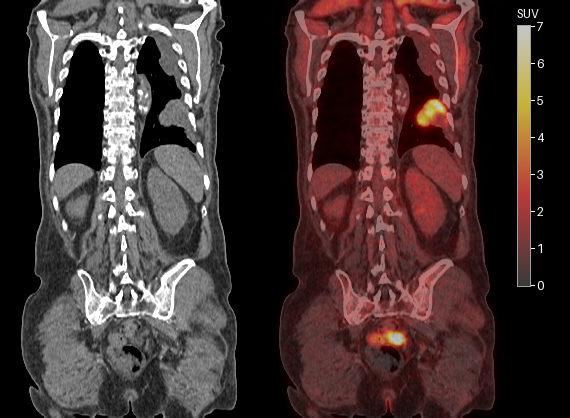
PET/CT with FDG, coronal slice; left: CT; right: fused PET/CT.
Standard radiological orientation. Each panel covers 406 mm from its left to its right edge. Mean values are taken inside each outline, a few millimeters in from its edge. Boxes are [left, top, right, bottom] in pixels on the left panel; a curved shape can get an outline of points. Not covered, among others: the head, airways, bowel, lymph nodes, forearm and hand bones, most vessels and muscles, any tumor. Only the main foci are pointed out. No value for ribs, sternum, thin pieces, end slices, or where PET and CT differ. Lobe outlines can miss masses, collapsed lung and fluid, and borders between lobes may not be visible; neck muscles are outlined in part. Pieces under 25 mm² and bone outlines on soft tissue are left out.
The plane lies in the back part of the trunk.
Urinary bladder [112, 330, 147, 346]: peak above SUV 7, the top of the scale. Left kidney [148, 167, 187, 233]: SUVmean 1.9, above the liver. Right kidney: [66, 195, 88, 216]. Liver [54, 163, 92, 198]: SUVmean 1.3. Left lower lobe [136, 49, 179, 111] and outline 150,118 152,118 152,129 154,126 161,131 181,129 183,138 194,146 194,151 189,149 187,145 182,145 181,141 183,139 179,136 179,141 176,138 175,141 158,143 149,147 143,155 140,155 142,133 146,120: SUVmean 0.6, below the liver. Right lower lobe, [54, 64, 103, 170], SUVmean 0.4, well below the liver. Left upper lobe: [143, 37, 158, 57]. Right upper lobe, [68, 43, 100, 76], SUVmean 0.5, well below the liver. Spleen [153, 146, 202, 201]: SUVmean 1.5, above the liver. Aorta at [137, 79, 149, 115]. The left deep back muscles are at [128, 221, 154, 276] and [123, 6, 140, 36], SUVmean 1.1 away from the focus. Right deep back muscles, [89, 221, 119, 284] and [100, 9, 117, 38], SUVmean 1.0. Left gluteus maximus [167, 309, 221, 408]: SUVmean 0.7. Right gluteus maximus, [40, 292, 100, 408], SUVmean 0.8. The left gluteus medius is at [175, 266, 210, 327], SUVmean 0.9. The right gluteus medius is at [71, 276, 84, 306], SUVmean 0.9. Left ilium, [155, 259, 194, 320], SUVmean 1.4. The right ilium is at [77, 270, 102, 323], SUVmean 1.4. Sacrum, [98, 285, 155, 323], SUVmean 1.3. The left clavicle is at [183, 0, 189, 3]. Left scapula outline 198,0 213,0 215,5 203,15 196,30 199,51 199,95 197,102 194,102 194,97 198,91 196,78 198,65 197,43 191,31 173,26 174,24 190,24 202,14 203,6 198,3: SUVmean 0.8. Right scapula, outline 41,9 42,9 42,10 44,11 45,13 45,21 47,24 48,31 50,32 51,34 53,34 54,36 61,36 62,37 63,36 69,36 70,35 70,30 72,30 72,35 70,36 64,36 63,38 61,38 60,36 58,36 57,38 56,38 55,40 53,41 53,51 52,52 52,61 51,62 51,65 50,66 50,80 52,82 52,91 50,95 49,95 49,90 48,89 48,73 49,72 49,60 50,59 50,54 51,53 51,39 48,35 47,32 45,31 44,29 43,29 43,26 42,24 40,23 40,21 38,18 38,15 37,13 38,11 40,11, SUVmean 0.9. Vertebrae (parts of 17 levels) [118, 7, 121, 12] and [120, 19, 122, 25] and [138, 24, 140, 27] and [117, 30, 125, 38] and [101, 36, 136, 50] and [107, 49, 116, 59] and [124, 49, 129, 61] and [108, 67, 129, 83] and [107, 84, 130, 98] and [107, 99, 131, 113] and [107, 116, 130, 130] and [108, 131, 130, 147] and [107, 148, 130, 164] and [123, 165, 131, 179] and [106, 167, 114, 179] and [101, 187, 114, 200] and [125, 187, 133, 200] and [128, 202, 142, 215] and [108, 204, 112, 216] and [118, 216, 127, 230] and [132, 225, 135, 231] and [122, 236, 125, 250] and [115, 255, 126, 275] and [120, 274, 131, 282] and [136, 281, 141, 286] and [113, 285, 114, 290]: SUVmean 1.5. Right ribs: [71, 34, 100, 44] and [99, 49, 106, 57] and [63, 51, 72, 63] and [104, 62, 109, 74] and [59, 69, 67, 81] and [105, 77, 108, 89] and [55, 88, 61, 100] and [105, 94, 107, 104] and [54, 109, 59, 123] and [104, 111, 107, 119] and [103, 126, 106, 138] and [53, 133, 58, 147] and [103, 148, 105, 155] and [49, 163, 53, 179] and [100, 171, 106, 179] and [53, 197, 56, 209] and [62, 221, 66, 230]. Left ribs: [150, 24, 170, 35] and [139, 37, 144, 42] and [172, 43, 180, 53] and [131, 51, 137, 59] and [179, 60, 185, 72] and [128, 62, 133, 72] and [181, 77, 189, 89] and [129, 79, 132, 87] and [185, 94, 191, 108] and [131, 96, 132, 106] and [189, 112, 194, 128] and [130, 112, 133, 121] and [130, 126, 134, 138] and [197, 142, 202, 156] and [132, 148, 134, 155] and [132, 171, 136, 179] and [204, 174, 208, 188] and [201, 206, 205, 216].
Increased uptake in or close to the urinary bladder lies at [128, 332, 146, 344]; peak above SUV 7, the top of the scale.
There is a focus of increased uptake in the chest, left of the midline, next to the left lower lobe (peak above SUV 7, the top of the scale), at [157, 97, 189, 126]. Increased uptake in the lower neck, left of the midline covers [137, 0, 176, 5] (peak SUV 3.6 in this picture). There is a focus of increased uptake in the lower neck, right of the midline (peak SUV 3.0 in this picture), at [78, 0, 90, 6]. Focal uptake at the level of the lower neck or upper chest, 10 cm left of the midline, next to the left scapula, at [183, 17, 192, 21]: peak SUV 3.0 in this picture. There is a focus of increased uptake in the chest, left of the midline, next to the left scapula (peak SUV 3.0 in this picture), at [200, 47, 204, 68]. There is a focus of increased uptake in the lower neck, right of the midline (peak SUV 2.8 in this picture), at [59, 2, 73, 14].